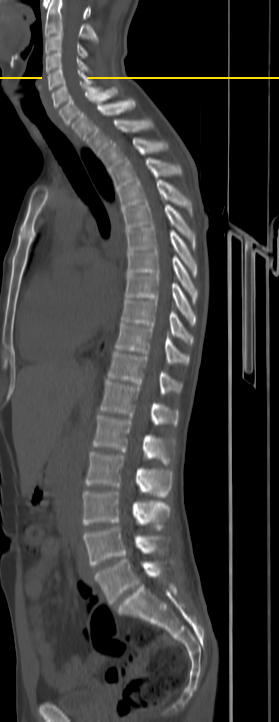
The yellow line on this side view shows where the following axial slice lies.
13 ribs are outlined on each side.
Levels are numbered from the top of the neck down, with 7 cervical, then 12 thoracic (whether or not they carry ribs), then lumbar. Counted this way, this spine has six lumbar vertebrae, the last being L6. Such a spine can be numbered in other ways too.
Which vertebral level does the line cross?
The slice is at C5.
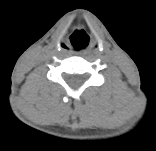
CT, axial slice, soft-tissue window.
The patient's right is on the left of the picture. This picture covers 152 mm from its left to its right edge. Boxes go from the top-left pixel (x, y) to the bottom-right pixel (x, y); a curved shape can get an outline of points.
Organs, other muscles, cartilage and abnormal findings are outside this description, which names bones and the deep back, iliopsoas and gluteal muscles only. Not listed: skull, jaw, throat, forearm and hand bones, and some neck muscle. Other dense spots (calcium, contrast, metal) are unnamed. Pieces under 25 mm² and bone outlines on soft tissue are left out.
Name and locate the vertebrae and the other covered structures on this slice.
C5 vertebra: (47, 57) to (104, 97).